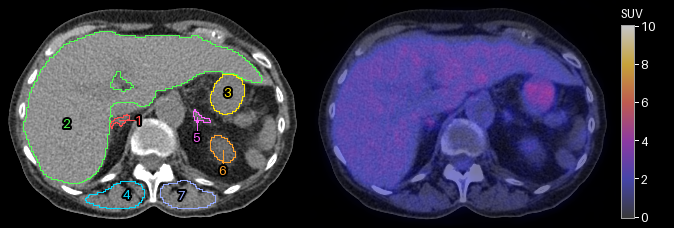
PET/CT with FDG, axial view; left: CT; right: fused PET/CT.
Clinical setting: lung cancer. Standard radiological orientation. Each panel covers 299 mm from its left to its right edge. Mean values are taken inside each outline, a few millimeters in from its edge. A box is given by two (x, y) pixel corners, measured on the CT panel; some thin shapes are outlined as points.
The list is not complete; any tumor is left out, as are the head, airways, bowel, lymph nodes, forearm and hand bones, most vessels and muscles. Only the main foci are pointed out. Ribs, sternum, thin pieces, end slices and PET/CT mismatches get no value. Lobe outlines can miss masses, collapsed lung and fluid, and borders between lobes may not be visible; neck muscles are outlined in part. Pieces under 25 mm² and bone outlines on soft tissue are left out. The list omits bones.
Abdominal level.
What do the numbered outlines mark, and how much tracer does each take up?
1: right adrenal gland
2: liver, SUVmean 2.4
3: stomach, SUVmean 3.4
4: right deep back muscles, SUVmean 1.1
5: left adrenal gland
6: left kidney
7: left deep back muscles, SUVmean 0.9
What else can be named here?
Pancreas: (242, 115)-(250, 122)
Spleen: (257, 118)-(275, 148) and (245, 147)-(264, 166)
Aorta: (156, 97)-(184, 123); SUVmean 1.8
Inferior vena cava: (111, 103)-(138, 114)
Portal and splenic vein: (111, 81)-(119, 88)